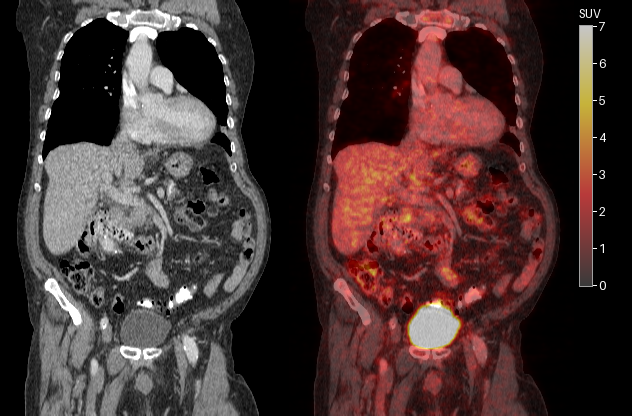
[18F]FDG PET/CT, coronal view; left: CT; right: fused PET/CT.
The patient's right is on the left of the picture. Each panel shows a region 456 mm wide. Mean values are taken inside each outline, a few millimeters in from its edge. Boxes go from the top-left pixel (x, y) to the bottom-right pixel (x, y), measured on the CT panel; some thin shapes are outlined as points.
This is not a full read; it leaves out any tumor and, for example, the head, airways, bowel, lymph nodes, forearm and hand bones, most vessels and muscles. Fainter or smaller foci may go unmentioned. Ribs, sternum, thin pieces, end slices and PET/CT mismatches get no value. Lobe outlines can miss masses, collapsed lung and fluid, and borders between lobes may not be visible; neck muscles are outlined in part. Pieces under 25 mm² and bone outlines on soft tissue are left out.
The plane lies in the middle of the trunk.
On this slice:
Urinary bladder: (120, 311) to (167, 346); peak above SUV 7, the top of the scale
Liver: (42, 142) to (144, 254) and (148, 150) to (159, 155); SUVmean 2.6
Left lower lobe: outline (216, 135) (224, 135) (229, 144) (230, 155) (226, 151) (229, 147) (228, 143) (225, 143) (224, 141) (220, 141) (219, 143) (211, 141)
Right lower lobe: (42, 97) to (117, 158); SUVmean 0.3
Right middle lobe: (59, 75) to (119, 106); SUVmean 0.6
Left upper lobe: (157, 28) to (226, 125) and (220, 142) to (228, 149); SUVmean 0.4
Right upper lobe: (60, 19) to (127, 80); SUVmean 0.4
Pancreas: (131, 202) to (154, 224) and (164, 182) to (178, 200); SUVmean 2.0
Stomach: (165, 152) to (192, 177); SUVmean 2.4
Myocardium: outline (173, 96) (198, 97) (210, 107) (215, 116) (216, 126) (208, 140) (198, 141) (197, 143) (172, 143) (157, 134) (152, 118) (167, 122) (170, 130) (179, 137) (199, 137) (206, 133) (211, 126) (211, 120) (207, 112) (196, 102) (187, 100) (174, 108) (170, 108) (165, 101) (168, 97); SUVmean 1.8
Right atrium: (120, 97) to (150, 140); SUVmean 1.9
Left ventricle: (152, 101) to (210, 136); SUVmean 1.8
Right ventricle: (143, 122) to (165, 141); SUVmean 1.8
Aorta: (127, 41) to (161, 111); SUVmean 1.9
Left femoral artery: (182, 334) to (197, 363); SUVmean 1.7
Right external iliac or femoral artery: (99, 317) to (107, 327)
Left femoral vein: (175, 341) to (185, 364)
Right external iliac or femoral vein: (103, 324) to (111, 342); SUVmean 1.2
Inferior vena cava: (115, 127) to (134, 147)
Portal and splenic vein: outline (107, 174) (111, 176) (111, 185) (115, 189) (139, 199) (142, 203) (131, 205) (130, 203) (120, 203) (112, 200) (101, 188) (103, 176) and (157, 189) to (163, 198); SUVmean 2.1
Pulmonary artery: (148, 66) to (172, 89); SUVmean 1.8
Right gluteus minimus: (49, 296) to (61, 319)
Right iliopsoas: (68, 298) to (95, 368); SUVmean 0.9
Left pubic bone near the pubic tubercle: (143, 347) to (160, 359); SUVmean 1.7
Right ilium: outline (48, 277) (55, 279) (60, 291) (78, 313) (80, 321) (77, 325) (73, 323) (70, 313) (61, 306) (56, 296) (45, 288) (44, 283); SUVmean 1.7
Right pubic bone: (119, 345) to (140, 359); SUVmean 2.1
Sternum: (126, 11) to (168, 25)
Right ribs: (106, 11) to (127, 27) and (81, 19) to (91, 25) and (64, 32) to (71, 42) and (57, 51) to (62, 59) and (54, 71) to (59, 80) and (52, 88) to (58, 98) and (45, 109) to (50, 119) and (40, 131) to (44, 140) and (38, 156) to (41, 162) and (35, 184) to (39, 190)
Left ribs: (164, 15) to (179, 27) and (187, 24) to (196, 29) and (207, 37) to (215, 46) and (219, 54) to (224, 63) and (223, 77) to (228, 85) and (225, 94) to (230, 104) and (227, 116) to (233, 126) and (230, 142) to (234, 151) and (231, 163) to (235, 171)
On PET there is increased uptake at (118, 300) to (170, 348), in or next to the urinary bladder (peak above SUV 7, the top of the scale).
There is increased uptake outside the named organs at (81, 270) to (85, 274) (peak SUV 4.8 in this picture).